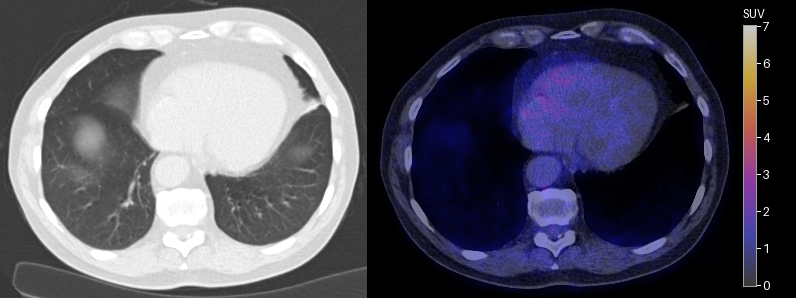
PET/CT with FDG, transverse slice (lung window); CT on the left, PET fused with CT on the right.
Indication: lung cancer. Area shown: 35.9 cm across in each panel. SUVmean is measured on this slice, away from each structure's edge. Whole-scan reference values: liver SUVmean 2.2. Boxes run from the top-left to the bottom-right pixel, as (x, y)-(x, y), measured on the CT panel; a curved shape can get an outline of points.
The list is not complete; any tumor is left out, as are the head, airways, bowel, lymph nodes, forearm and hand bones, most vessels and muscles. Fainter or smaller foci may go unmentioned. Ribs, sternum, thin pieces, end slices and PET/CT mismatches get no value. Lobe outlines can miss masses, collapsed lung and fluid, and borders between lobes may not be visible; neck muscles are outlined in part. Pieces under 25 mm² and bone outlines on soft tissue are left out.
Chest.
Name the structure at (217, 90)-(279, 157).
Left ventricle, SUVmean 1.0, below the liver.
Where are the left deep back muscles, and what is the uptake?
At (191, 244)-(250, 271); SUVmean 0.8.
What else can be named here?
Aorta: (155, 156)-(188, 186); SUVmean 1.3, below the liver
Vertebrae (parts of two levels): (161, 188)-(200, 197) and (160, 213)-(202, 226) and (163, 235)-(202, 255)
Right deep back muscles: (120, 248)-(179, 272); SUVmean 1.0
Right ventricle: (168, 64)-(265, 127); SUVmean 1.3, below the liver
Left upper lobe: outline (283, 55) (293, 59) (310, 76) (327, 112) (306, 114) (317, 104) (313, 100) (303, 100) (299, 81)
Left lower lobe: (205, 111)-(331, 244); SUVmean 0.2, well below the liver
Sternum: (183, 30)-(207, 37)
Myocardium: outline (265, 79) (276, 82) (287, 96) (284, 124) (264, 160) (248, 169) (228, 169) (212, 154) (206, 128) (215, 113) (235, 96); SUVmean 0.9, below the liver
Right lower lobe: (41, 105)-(157, 249); SUVmean 0.4, well below the liver
Inferior vena cava: (151, 138)-(167, 149)
Right atrium: (146, 91)-(202, 149); SUVmean 1.4, below the liver
Left ribs: (295, 56)-(314, 77) and (326, 98)-(336, 115) and (333, 141)-(339, 161) and (319, 185)-(332, 214) and (262, 238)-(293, 253)
Right ribs: (66, 58)-(87, 77) and (38, 99)-(50, 119) and (34, 147)-(40, 169) and (40, 199)-(60, 229) and (92, 251)-(116, 258)
Right middle lobe: (46, 48)-(162, 121); SUVmean 0.3, well below the liver